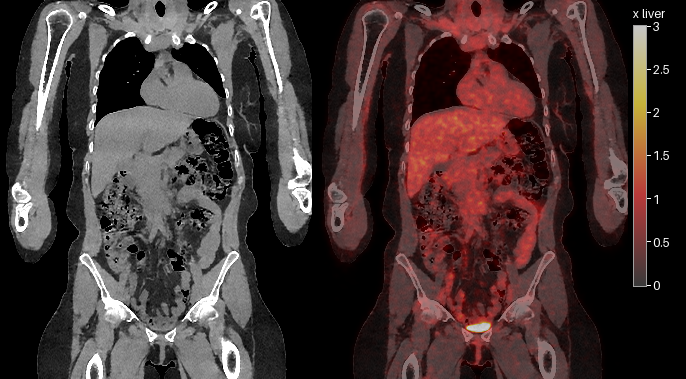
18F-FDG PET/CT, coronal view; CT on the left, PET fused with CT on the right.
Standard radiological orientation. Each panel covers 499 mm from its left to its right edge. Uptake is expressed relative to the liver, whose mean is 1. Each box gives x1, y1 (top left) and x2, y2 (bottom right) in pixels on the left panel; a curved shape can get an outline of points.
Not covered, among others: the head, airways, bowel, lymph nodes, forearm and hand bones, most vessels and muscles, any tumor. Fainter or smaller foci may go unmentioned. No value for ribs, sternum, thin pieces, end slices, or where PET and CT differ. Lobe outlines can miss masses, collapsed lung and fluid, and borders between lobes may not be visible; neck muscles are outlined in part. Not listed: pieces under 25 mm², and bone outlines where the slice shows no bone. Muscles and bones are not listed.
The plane lies in the front part of the trunk.
The urinary bladder is at x1=152 y1=320 x2=174 y2=329, peak above 3 times the liver's mean, the top of the scale. The gallbladder is at x1=116 y1=159 x2=127 y2=169, mean uptake 0.6 times the liver's. Liver, x1=91 y1=105 x2=192 y2=195, here 1.0 times the whole liver's mean. Right middle lobe x1=96 y1=78 x2=144 y2=118: mean uptake 0.1 times the liver's. Left upper lobe, x1=172 y1=43 x2=224 y2=97, mean uptake 0.2 times the liver's. The right upper lobe is at x1=99 y1=38 x2=153 y2=85, mean uptake 0.2 times the liver's. Pancreas, x1=132 y1=146 x2=184 y2=187, mean uptake 0.8 times the liver's. Stomach x1=180 y1=129 x2=202 y2=153: mean uptake 0.8 times the liver's. Left thyroid lobe, x1=160 y1=6 x2=173 y2=28, mean uptake 0.8 times the liver's. Right thyroid lobe, x1=147 y1=0 x2=160 y2=29, mean uptake 0.7 times the liver's. Myocardium, outline 193,80 203,81 217,95 218,105 215,113 211,115 194,114 183,107 179,98 180,90 183,85, mean uptake 0.7 times the liver's. Right atrium x1=141 y1=70 x2=163 y2=104: mean uptake 0.9 times the liver's. The left ventricle is at x1=188 y1=85 x2=213 y2=114, mean uptake 0.9 times the liver's. Right ventricle x1=158 y1=68 x2=193 y2=112: mean uptake 0.9 times the liver's. The aorta is at x1=155 y1=60 x2=160 y2=69 and x1=157 y1=191 x2=160 y2=202 and x1=161 y1=70 x2=165 y2=75. Left iliac artery: x1=159 y1=224 x2=170 y2=239. Left external iliac artery: x1=191 y1=285 x2=192 y2=292. The right iliac artery is at x1=148 y1=225 x2=157 y2=242. Right external iliac artery: x1=124 y1=288 x2=128 y2=292. Left external iliac or femoral vein: x1=190 y1=293 x2=195 y2=303. The right external iliac or femoral vein is at x1=124 y1=293 x2=128 y2=303. The pulmonary artery is at x1=172 y1=63 x2=185 y2=68.